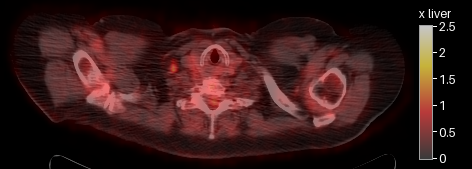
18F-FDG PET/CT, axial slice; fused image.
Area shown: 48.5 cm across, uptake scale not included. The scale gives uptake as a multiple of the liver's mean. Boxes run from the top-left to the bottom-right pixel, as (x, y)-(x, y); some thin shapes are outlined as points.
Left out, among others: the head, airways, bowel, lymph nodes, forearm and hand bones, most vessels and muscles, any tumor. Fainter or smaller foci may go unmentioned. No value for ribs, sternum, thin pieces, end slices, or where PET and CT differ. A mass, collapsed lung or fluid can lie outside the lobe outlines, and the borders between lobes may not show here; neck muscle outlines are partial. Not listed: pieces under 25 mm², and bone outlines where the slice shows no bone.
The slice passes through the thoracic inlet.
| Structure | Location | Uptake |
|---|---|---|
| left paraspinal muscles | (217, 112)-(238, 134) | about 0.5 x liver |
| right paraspinal muscles | (181, 110)-(206, 131) | about 0.5 x liver |
| left clavicle | outline (267, 77) (287, 98) (299, 106) (300, 116) (291, 113) (275, 101) (266, 81) | about 0.4 x liver |
| right clavicle | (109, 93)-(132, 110) | - |
| left humerus | (309, 67)-(345, 109) | about 0.5 x liver |
| right humerus | (73, 50)-(107, 88) | about 0.6 x liver |
| left scapula | (314, 110)-(334, 125) | - |
| right scapula | (88, 86)-(109, 107) | - |
| vertebrae (parts of two levels) | (187, 80)-(224, 95) and outline (194, 97) (211, 111) (216, 110) (224, 100) (237, 102) (240, 108) (223, 110) (213, 123) (213, 136) (210, 138) (210, 117) (198, 107) (182, 108) (184, 101) | - |
| right rib | (177, 101)-(183, 105) | - |
| left rib | (237, 99)-(253, 105) | - |